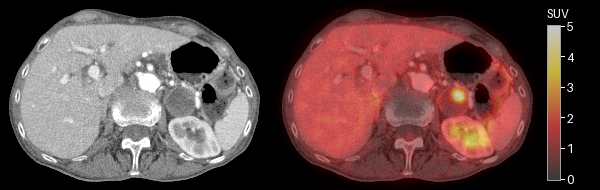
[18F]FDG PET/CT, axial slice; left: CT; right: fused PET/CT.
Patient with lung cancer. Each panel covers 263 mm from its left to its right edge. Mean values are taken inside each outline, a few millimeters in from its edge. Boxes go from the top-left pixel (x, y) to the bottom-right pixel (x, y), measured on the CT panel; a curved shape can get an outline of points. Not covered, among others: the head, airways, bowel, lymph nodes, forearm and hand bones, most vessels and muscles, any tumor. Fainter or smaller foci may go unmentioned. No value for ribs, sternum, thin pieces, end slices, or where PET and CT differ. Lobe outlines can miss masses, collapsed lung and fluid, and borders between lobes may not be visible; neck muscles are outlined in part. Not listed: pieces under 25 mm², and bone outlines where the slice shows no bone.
The slice passes through the abdomen.
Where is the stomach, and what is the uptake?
At (169, 42) to (222, 111); SUVmean about 0.7; in or next to it: peak over SUV 5, where the scale ends.
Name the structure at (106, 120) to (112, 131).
Right psoas.
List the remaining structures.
Left deep back muscles: (141, 151) to (192, 178); SUVmean about 0.7
Left psoas: (159, 120) to (163, 128)
Liver: (21, 25) to (189, 158); SUVmean about 1.7
Aorta: (139, 74) to (158, 91); SUVmean about 1.4
Left ribs: (236, 68) to (243, 76) and (246, 86) to (251, 96) and (244, 122) to (249, 135) and (179, 154) to (189, 159) and (210, 157) to (222, 162)
Spleen: (215, 94) to (248, 150); SUVmean about 1.6
Right ribs: (38, 39) to (48, 47) and (22, 65) to (28, 76) and (15, 91) to (18, 101) and (18, 123) to (24, 136) and (42, 154) to (55, 161) and (77, 156) to (85, 160)
Inferior vena cava: (98, 74) to (123, 98); SUVmean about 1.5
Portal and splenic vein: (89, 65) to (100, 78) and (82, 48) to (97, 53) and (99, 46) to (106, 51)
Left kidney: (169, 116) to (218, 158); SUVmean about 2.6
Vertebra: (113, 102) to (160, 127) and outline (146, 137) (149, 139) (148, 147) (141, 147) (138, 151) (138, 173) (130, 173) (133, 167) (133, 152) (129, 147) (122, 147) (122, 140) (129, 139) (138, 142)
Right adrenal gland: (101, 99) to (108, 119)
Right deep back muscles: (79, 152) to (129, 176); SUVmean about 0.7